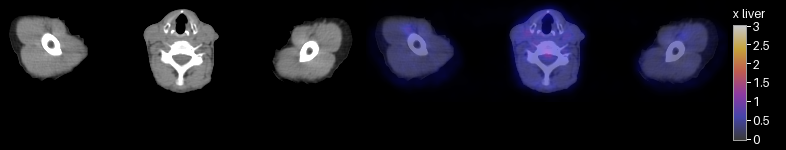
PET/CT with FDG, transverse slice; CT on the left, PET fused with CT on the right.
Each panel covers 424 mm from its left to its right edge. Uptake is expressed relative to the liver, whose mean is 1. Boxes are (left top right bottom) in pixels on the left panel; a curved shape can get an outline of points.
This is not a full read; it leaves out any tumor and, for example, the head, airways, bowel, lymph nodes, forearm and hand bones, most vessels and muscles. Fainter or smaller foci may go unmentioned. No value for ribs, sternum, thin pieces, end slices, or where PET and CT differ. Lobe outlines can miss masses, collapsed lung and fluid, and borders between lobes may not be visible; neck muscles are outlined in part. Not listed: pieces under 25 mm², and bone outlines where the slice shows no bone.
Level of the middle cervical spine.
[{"structure": "left paraspinal muscles (part)", "location": "(188 75 195 81)"}, {"structure": "right paraspinal muscles (part)", "location": "(164 72 169 77)"}, {"structure": "left humerus", "location": "(300 40 319 60)", "uptake": "about 0.3 x liver"}, {"structure": "right humerus", "location": "(41 33 60 54)", "uptake": "about 0.4 x liver"}, {"structure": "cervical vertebrae (parts of two levels)", "location": "(174 41 187 46) and outline 165,43 180,48 201,44 193,51 196,55 198,52 204,53 201,55 201,62 184,71 181,84 177,83 179,73 175,67 161,59 159,50 168,53 171,49"}]